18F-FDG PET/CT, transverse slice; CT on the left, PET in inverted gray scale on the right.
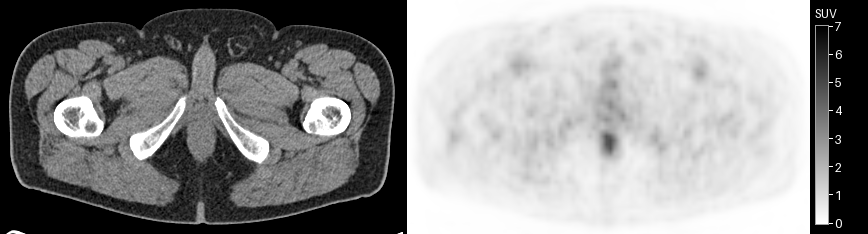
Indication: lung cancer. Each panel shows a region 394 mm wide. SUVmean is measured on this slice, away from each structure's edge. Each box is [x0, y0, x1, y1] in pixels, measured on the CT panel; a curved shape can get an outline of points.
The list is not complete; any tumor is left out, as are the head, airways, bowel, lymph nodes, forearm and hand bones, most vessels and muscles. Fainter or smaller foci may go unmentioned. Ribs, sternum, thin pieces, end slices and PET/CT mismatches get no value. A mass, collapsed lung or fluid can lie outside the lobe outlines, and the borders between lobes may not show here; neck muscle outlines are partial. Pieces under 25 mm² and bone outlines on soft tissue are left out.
Pelvic level.
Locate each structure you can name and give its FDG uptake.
Anatomy and uptake:
Left gluteus maximus: [234, 144, 353, 204]; SUVmean about 0.8
Right gluteus maximus: [45, 142, 175, 203]; SUVmean about 0.8
Left iliopsoas: [304, 87, 316, 98]
Right iliopsoas: [85, 81, 98, 97]
Left inferior pubic (ischiopubic) ramus and ischium: outline 217,98 226,105 236,124 267,142 266,157 259,163 248,158 234,143 217,112 214,104; SUVmean about 1.5
Right inferior pubic (ischiopubic) ramus and ischium: outline 180,98 184,98 184,109 169,134 152,154 137,158 131,149 131,136 161,124; SUVmean about 1.5
Left femur: [304, 97, 350, 135]; SUVmean about 1.1
Right femur: [53, 96, 102, 137]; SUVmean about 0.9